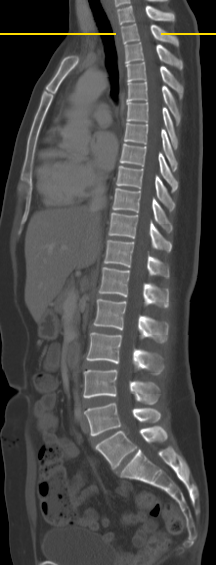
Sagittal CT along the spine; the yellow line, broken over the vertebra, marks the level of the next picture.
Level: T2.
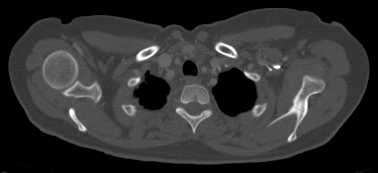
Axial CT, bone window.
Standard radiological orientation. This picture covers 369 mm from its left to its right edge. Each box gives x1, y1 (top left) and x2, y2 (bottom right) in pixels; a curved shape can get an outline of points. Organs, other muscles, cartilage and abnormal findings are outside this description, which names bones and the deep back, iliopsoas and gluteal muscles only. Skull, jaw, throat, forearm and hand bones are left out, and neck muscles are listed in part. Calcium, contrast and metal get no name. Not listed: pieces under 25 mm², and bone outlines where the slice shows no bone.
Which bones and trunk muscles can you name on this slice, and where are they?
[{"structure": "T2 vertebra", "location": "x1=180 y1=85 x2=209 y2=104 and outline 177,108 182,108 190,116 199,116 203,111 211,111 211,113 197,123 194,133 189,122 177,112"}, {"structure": "left 1st rib", "location": "x1=244 y1=70 x2=260 y2=79"}, {"structure": "left 2nd rib", "location": "x1=254 y1=102 x2=266 y2=116"}, {"structure": "right 1st rib", "location": "x1=127 y1=76 x2=139 y2=86"}, {"structure": "right 2nd rib", "location": "x1=121 y1=103 x2=133 y2=115"}, {"structure": "left clavicle", "location": "x1=215 y1=42 x2=238 y2=58"}, {"structure": "right clavicle", "location": "x1=135 y1=45 x2=159 y2=62"}, {"structure": "right humerus", "location": "x1=42 y1=50 x2=78 y2=91"}, {"structure": "left scapula", "location": "outline 306,74 321,77 325,85 308,99 308,110 296,130 296,137 288,141 294,119 290,116 279,118 289,110 290,101"}, {"structure": "right scapula", "location": "x1=60 y1=80 x2=100 y2=101 and x1=68 y1=108 x2=85 y2=131"}, {"structure": "left deep back muscles", "location": "x1=198 y1=119 x2=225 y2=139"}, {"structure": "right deep back muscles", "location": "x1=157 y1=116 x2=188 y2=138"}]